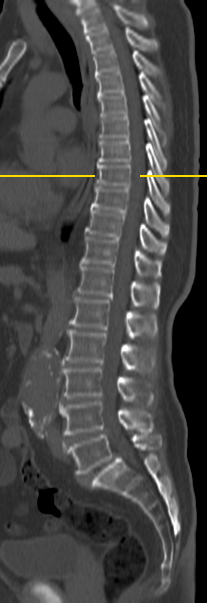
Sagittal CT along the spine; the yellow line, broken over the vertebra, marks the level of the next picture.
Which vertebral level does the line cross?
The line crosses the T8 vertebral body.
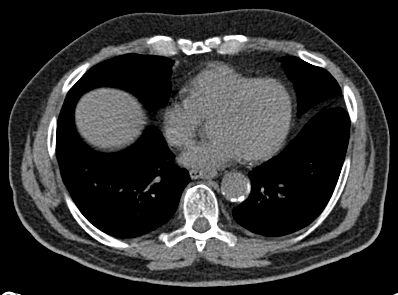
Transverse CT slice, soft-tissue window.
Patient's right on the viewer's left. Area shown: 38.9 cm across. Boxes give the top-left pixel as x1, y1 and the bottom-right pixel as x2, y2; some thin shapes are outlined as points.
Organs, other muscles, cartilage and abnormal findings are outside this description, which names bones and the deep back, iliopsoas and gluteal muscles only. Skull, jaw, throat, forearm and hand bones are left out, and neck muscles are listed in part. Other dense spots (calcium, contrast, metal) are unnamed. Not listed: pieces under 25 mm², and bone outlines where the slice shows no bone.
Part of T7: x1=196 y1=241 x2=205 y2=249. T8 vertebra at outline 200,184 208,187 214,195 217,204 215,225 234,235 234,245 214,236 206,239 187,236 169,246 164,242 166,235 186,225 184,198 187,190. Left 6th rib: x1=300 y1=52 x2=325 y2=66. Left 7th rib at x1=344 y1=87 x2=356 y2=122. Left 8th rib at outline 347,160 348,172 336,202 320,223 302,239 295,240 317,222 335,191 341,169. The right 6th rib is at x1=63 y1=66 x2=86 y2=92. The right 7th rib is at x1=49 y1=118 x2=55 y2=157. Right 8th rib at outline 67,200 71,201 78,212 99,232 128,246 107,245 93,237 76,220. Sternum at x1=187 y1=41 x2=211 y2=53. Left deep back muscles: x1=206 y1=241 x2=260 y2=263. Right deep back muscles at x1=146 y1=240 x2=195 y2=262.